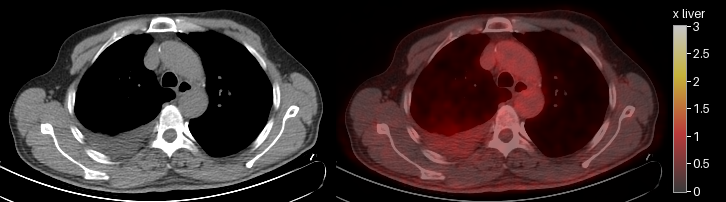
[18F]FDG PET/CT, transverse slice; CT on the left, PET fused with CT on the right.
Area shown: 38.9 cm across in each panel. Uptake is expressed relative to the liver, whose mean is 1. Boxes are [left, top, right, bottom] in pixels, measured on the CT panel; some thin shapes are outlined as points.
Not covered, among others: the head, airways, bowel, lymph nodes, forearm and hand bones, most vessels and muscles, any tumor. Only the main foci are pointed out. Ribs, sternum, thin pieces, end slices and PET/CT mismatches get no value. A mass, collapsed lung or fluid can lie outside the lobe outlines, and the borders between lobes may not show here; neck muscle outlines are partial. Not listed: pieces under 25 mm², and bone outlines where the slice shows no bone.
Chest.
Structures:
- Left lower lobe: [189, 118, 259, 156]; mean uptake 0.2 times the liver's
- Right lower lobe: [102, 133, 118, 135]
- Left upper lobe: [179, 33, 272, 130]; mean uptake 0.2 times the liver's
- Right upper lobe: [75, 34, 174, 133]; mean uptake 0.4 times the liver's
- Aorta: [162, 42, 205, 83] and [179, 86, 209, 117]; mean uptake 0.7 times the liver's
- Left deep back muscles: [173, 150, 199, 169]; mean uptake 0.3 times the liver's
- Right deep back muscles: [138, 150, 164, 172]; mean uptake 0.4 times the liver's
- Left scapula: outline 291,106 297,107 297,112 284,121 283,129 274,143 250,166 247,166 246,164 261,153 279,134 283,118
- Right scapula: outline 43,124 49,124 52,127 57,144 64,153 86,168 105,172 107,177 86,177 83,169 58,149 53,137 41,131
- Sternum: [148, 18, 178, 32]
- Vertebrae (parts of two levels): [167, 106, 179, 114] and [151, 108, 196, 155]
- Right ribs: [93, 35, 118, 60] and [68, 93, 74, 112] and [72, 128, 82, 142] and [88, 151, 110, 163]
- Left ribs: [246, 45, 265, 67] and [274, 85, 279, 107] and [255, 122, 271, 147] and [184, 124, 191, 138]